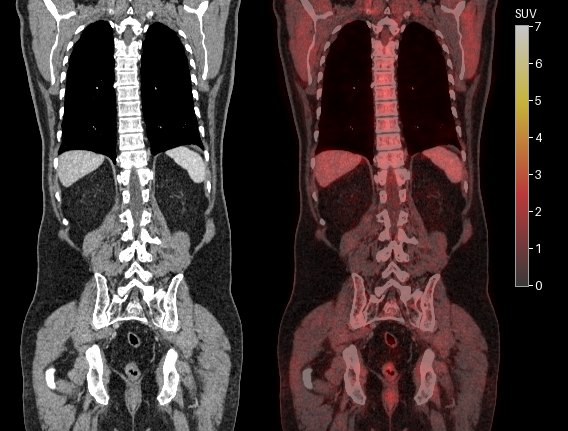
[18F]FDG PET/CT, coronal reformat; CT on the left, PET fused with CT on the right.
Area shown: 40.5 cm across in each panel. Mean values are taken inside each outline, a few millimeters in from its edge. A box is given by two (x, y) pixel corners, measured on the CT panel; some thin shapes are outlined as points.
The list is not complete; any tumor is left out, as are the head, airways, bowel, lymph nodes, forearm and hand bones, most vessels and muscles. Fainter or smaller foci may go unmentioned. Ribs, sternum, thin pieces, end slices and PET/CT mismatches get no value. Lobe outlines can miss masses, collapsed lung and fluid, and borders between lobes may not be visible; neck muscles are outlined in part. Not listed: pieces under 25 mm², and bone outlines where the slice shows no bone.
The plane lies in the back part of the trunk.
Outlined structures:
Liver: (58, 150)-(103, 186); SUVmean 1.7
Left lower lobe: (140, 51)-(202, 154); SUVmean 0.4
Right lower lobe: (59, 63)-(115, 162); SUVmean 0.3
Left upper lobe: (142, 22)-(186, 65); SUVmean 0.3
Right upper lobe: (67, 20)-(113, 80); SUVmean 0.3
Spleen: (166, 146)-(204, 182); SUVmean 1.8
Left deep back muscles: (148, 253)-(173, 274) and (133, 0)-(151, 19); SUVmean 1.3
Right deep back muscles: (95, 243)-(125, 285) and (109, 0)-(126, 19); SUVmean 0.8
Left gluteus maximus: (196, 305)-(228, 430); SUVmean 0.7
Right gluteus maximus: (34, 301)-(73, 373) and (36, 380)-(71, 430); SUVmean 0.7
Left gluteus medius: (177, 281)-(197, 345); SUVmean 0.7
Right gluteus medius: (76, 277)-(95, 331); SUVmean 0.7
Left psoas: (154, 205)-(156, 210)
Left hip bone: (157, 348)-(178, 404); SUVmean 0.9
Left ilium: (163, 273)-(181, 330); SUVmean 1.1
Right hip bone: (86, 345)-(108, 404); SUVmean 0.9
Right ilium: (93, 273)-(108, 328); SUVmean 1.2
Sacrum: (107, 294)-(147, 324) and (143, 288)-(164, 327); SUVmean 1.1
Right femur: (45, 368)-(54, 388)
Left scapula: outline (204, 0) (207, 3) (201, 15) (201, 31) (206, 52) (206, 74) (203, 78) (205, 53) (202, 45) (199, 19) (194, 12) (187, 11) (184, 6) (196, 9); SUVmean 0.9
Right scapula: outline (43, 0) (50, 0) (59, 14) (73, 12) (68, 18) (61, 18) (58, 23) (56, 45) (51, 53) (53, 83) (51, 81) (49, 58) (57, 34) (57, 22); SUVmean 0.9
Vertebrae (parts of 17 levels): (127, 7)-(132, 13) and (109, 10)-(112, 13) and (147, 12)-(151, 17) and (121, 16)-(139, 26) and (115, 24)-(125, 32) and (133, 27)-(141, 33) and (116, 41)-(137, 55) and (115, 58)-(137, 69) and (115, 71)-(137, 84) and (117, 85)-(139, 99) and (118, 101)-(139, 115) and (118, 117)-(142, 132) and (119, 133)-(143, 149) and (119, 151)-(146, 167) and (138, 168)-(148, 184) and (121, 170)-(128, 184) and (142, 189)-(148, 200) and (123, 191)-(128, 201) and (119, 210)-(132, 238) and (140, 211)-(150, 224) and (140, 228)-(142, 239) and outline (143, 230) (152, 239) (156, 237) (161, 242) (157, 244) (146, 240) (143, 243) (145, 250) (144, 260) (138, 259) (136, 249) (129, 259) (123, 259) (123, 250) (130, 247) (134, 241) (137, 241) (140, 245) (143, 244) and (121, 231)-(126, 240) and (119, 251)-(122, 259) and (147, 253)-(151, 260) and (126, 262)-(150, 280) and outline (133, 279) (137, 280) (144, 286) (151, 286) (150, 291) (144, 293) (139, 285) (131, 285) (123, 294) (119, 293) (119, 286) (125, 286); SUVmean 1.9
Right ribs: (110, 21)-(114, 27) and (76, 25)-(83, 32) and (114, 38)-(117, 46) and (67, 42)-(72, 49) and (62, 56)-(67, 64) and (60, 72)-(64, 81) and (60, 89)-(63, 98) and (60, 106)-(62, 118) and (57, 131)-(61, 140) and (54, 157)-(57, 167) and (117, 175)-(120, 181) and (56, 192)-(59, 200) and (62, 218)-(67, 224)
Left ribs: (143, 25)-(147, 31) and (179, 29)-(184, 36) and (138, 39)-(140, 47) and (185, 44)-(191, 52) and (190, 59)-(193, 66) and (191, 74)-(196, 84) and (192, 89)-(197, 99) and (194, 106)-(198, 115) and (199, 126)-(203, 135) and (204, 151)-(207, 160) and (150, 171)-(151, 177) and (207, 181)-(209, 191)